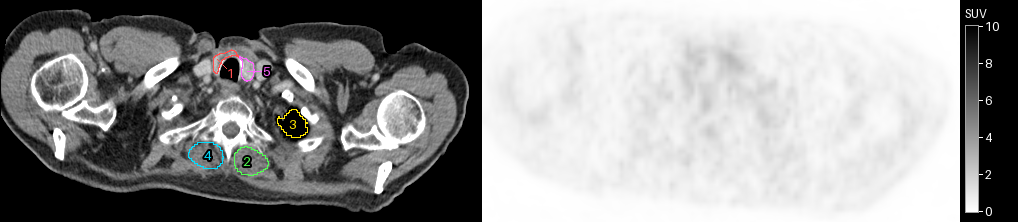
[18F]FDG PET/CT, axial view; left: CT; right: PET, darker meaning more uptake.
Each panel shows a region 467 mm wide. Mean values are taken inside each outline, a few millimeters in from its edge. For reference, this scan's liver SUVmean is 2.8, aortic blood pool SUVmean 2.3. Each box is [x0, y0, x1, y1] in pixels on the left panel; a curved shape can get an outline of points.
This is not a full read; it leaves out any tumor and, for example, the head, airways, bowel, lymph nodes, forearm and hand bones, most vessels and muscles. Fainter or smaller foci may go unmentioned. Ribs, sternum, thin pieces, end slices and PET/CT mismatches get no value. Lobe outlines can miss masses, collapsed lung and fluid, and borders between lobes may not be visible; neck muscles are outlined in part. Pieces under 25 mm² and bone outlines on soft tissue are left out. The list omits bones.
Lower neck and top of the chest.
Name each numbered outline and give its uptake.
1: right thyroid lobe
2: left deep back muscles, SUVmean 0.8
3: left upper lobe
4: right deep back muscles, SUVmean 1.1
5: left thyroid lobe, SUVmean 1.9, below the liver